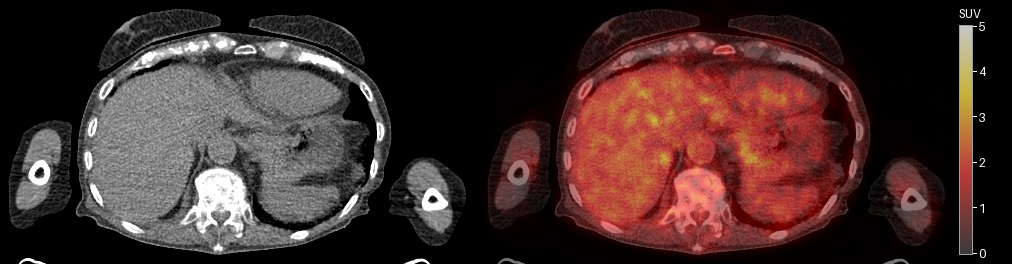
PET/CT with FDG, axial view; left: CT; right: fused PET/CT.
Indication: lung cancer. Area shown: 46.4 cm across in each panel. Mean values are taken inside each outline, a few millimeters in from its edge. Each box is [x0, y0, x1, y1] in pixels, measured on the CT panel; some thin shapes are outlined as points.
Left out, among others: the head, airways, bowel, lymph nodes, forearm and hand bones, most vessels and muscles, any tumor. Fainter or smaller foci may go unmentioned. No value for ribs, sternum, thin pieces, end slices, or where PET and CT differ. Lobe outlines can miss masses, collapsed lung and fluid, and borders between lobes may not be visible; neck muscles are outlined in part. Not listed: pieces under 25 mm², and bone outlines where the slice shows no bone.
Level of the lung bases and upper abdomen.
Structures:
- Liver: [94, 65, 270, 220]; SUVmean 2.1
- Left lower lobe: [365, 139, 372, 161] and [370, 124, 375, 137]
- Left upper lobe: [345, 84, 374, 123]
- Spleen: [262, 175, 338, 218]; SUVmean 1.7
- Stomach: [251, 118, 344, 183]; SUVmean 1.7
- Right ventricle: [248, 72, 332, 111]; SUVmean 1.8
- Aorta: [208, 133, 235, 163]; SUVmean 1.9
- Inferior vena cava: [190, 124, 213, 141]; SUVmean 1.7
- Left deep back muscles: [225, 229, 277, 246]; SUVmean 1.0
- Right deep back muscles: [167, 227, 213, 245]; SUVmean 1.1
- Left humerus: [422, 188, 446, 210]; SUVmean 0.5
- Right humerus: [29, 160, 49, 184]; SUVmean 0.5
- Sternum: [235, 45, 255, 53]
- Vertebra: [194, 169, 243, 237]; SUVmean 1.8
- Right ribs: [134, 61, 142, 68] and [101, 79, 113, 98] and [88, 118, 96, 135] and [85, 152, 90, 169] and [90, 184, 101, 205] and [181, 206, 198, 223] and [122, 221, 141, 232]
- Left ribs: [361, 82, 370, 100] and [376, 122, 383, 140] and [370, 159, 377, 177] and [341, 195, 357, 215] and [243, 206, 251, 219] and [291, 230, 307, 238]